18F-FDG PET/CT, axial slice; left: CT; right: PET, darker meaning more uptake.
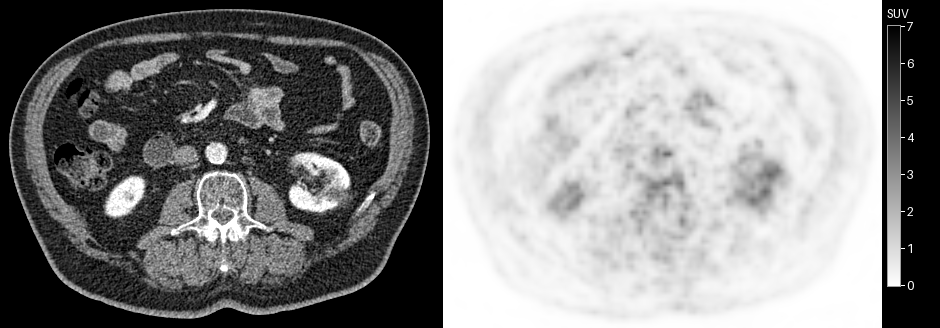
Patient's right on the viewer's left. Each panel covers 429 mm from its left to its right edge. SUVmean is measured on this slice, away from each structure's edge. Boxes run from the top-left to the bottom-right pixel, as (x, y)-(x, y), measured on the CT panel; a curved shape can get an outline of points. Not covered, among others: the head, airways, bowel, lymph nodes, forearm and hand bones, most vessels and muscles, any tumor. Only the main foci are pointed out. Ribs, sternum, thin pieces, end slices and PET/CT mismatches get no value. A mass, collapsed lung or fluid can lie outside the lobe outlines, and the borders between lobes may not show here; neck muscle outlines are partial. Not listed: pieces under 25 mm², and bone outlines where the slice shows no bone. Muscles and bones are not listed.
Abdominal level.
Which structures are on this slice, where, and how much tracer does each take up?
Anatomy and uptake:
Left kidney: (289, 153)-(350, 210); SUVmean 2.2
Right kidney: (106, 176)-(144, 217); SUVmean 2.5
Aorta: (205, 142)-(227, 163); SUVmean 2.6
Inferior vena cava: (174, 145)-(197, 164); SUVmean 1.5